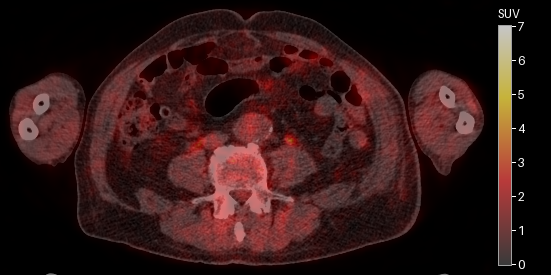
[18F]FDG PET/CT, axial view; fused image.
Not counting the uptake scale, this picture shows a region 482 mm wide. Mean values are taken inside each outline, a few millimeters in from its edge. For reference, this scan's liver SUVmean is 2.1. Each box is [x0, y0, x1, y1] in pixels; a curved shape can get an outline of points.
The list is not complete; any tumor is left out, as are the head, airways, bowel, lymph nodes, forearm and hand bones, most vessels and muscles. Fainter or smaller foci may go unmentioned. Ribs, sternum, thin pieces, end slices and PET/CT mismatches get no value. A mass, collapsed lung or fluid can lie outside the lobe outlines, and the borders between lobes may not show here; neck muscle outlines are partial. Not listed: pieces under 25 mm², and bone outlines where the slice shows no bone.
The slice passes through the abdomen.
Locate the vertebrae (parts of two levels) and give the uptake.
At [192, 146, 291, 217] and [225, 204, 233, 217] and [251, 204, 261, 211] and [234, 223, 244, 240]; SUVmean 1.8.
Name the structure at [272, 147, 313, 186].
Left psoas, SUVmean 1.1.
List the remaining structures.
Inferior vena cava: [203, 130, 227, 148]; SUVmean 1.5, below the liver
Right psoas: [169, 150, 208, 189]; SUVmean 1.1
Aorta: [232, 113, 271, 142]; SUVmean 1.7, below the liver
Left deep back muscles: [248, 203, 317, 249]; SUVmean 1.4
Right deep back muscles: [163, 210, 233, 249]; SUVmean 1.3